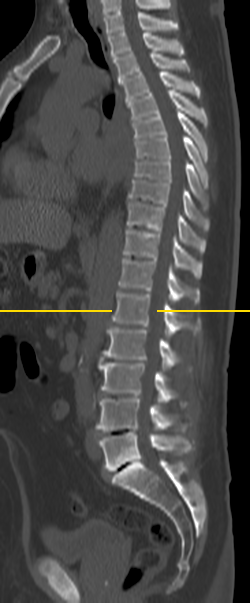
Sagittal CT along the spine; the yellow line, broken over the vertebra, marks the level of the next picture.
The slice is at L1.
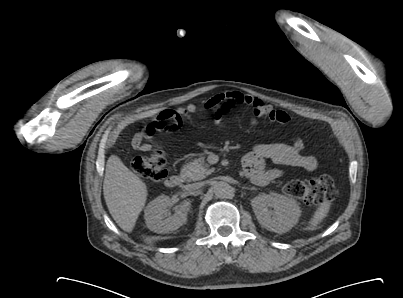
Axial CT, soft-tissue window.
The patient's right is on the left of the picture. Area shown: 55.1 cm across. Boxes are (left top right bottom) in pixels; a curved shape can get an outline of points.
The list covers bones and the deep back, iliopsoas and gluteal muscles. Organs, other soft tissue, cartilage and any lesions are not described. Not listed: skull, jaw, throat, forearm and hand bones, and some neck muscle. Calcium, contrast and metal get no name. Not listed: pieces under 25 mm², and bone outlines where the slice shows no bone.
[{"structure": "L1 vertebra", "location": "(196 202 255 246)"}, {"structure": "right humerus", "location": "(38 135 46 140)"}, {"structure": "left deep back muscles", "location": "(233 241 286 270)"}, {"structure": "right deep back muscles", "location": "(160 247 223 274)"}, {"structure": "left psoas", "location": "(242 211 250 224)"}, {"structure": "right psoas", "location": "(196 218 204 231)"}, {"structure": "right ribs", "location": "(97 162 103 174) and (104 216 119 233) and (160 248 178 252)"}, {"structure": "left ribs", "location": "(350 162 355 182) and (322 222 337 236) and (272 243 289 247)"}]